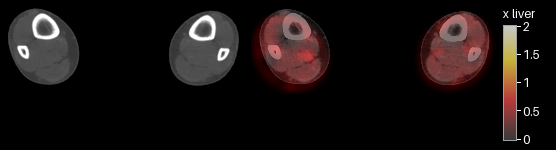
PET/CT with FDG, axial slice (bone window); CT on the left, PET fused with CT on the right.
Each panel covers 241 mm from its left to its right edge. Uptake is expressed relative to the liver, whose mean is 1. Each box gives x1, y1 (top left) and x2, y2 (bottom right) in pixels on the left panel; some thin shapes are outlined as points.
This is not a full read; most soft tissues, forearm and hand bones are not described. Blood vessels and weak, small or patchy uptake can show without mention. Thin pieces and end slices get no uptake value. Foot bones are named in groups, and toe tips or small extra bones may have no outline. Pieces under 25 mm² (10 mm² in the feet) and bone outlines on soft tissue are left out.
Lower legs.
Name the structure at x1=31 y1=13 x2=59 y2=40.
Right tibia, mean uptake 0.2 times the liver's.
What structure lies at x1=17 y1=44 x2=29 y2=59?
Right fibula.
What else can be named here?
Left fibula: x1=217 y1=47 x2=229 y2=61
Left tibia: x1=188 y1=14 x2=216 y2=41; mean uptake 0.1 times the liver's